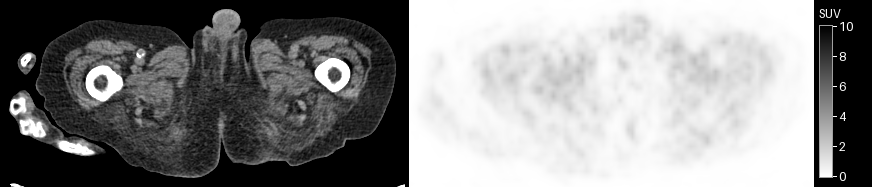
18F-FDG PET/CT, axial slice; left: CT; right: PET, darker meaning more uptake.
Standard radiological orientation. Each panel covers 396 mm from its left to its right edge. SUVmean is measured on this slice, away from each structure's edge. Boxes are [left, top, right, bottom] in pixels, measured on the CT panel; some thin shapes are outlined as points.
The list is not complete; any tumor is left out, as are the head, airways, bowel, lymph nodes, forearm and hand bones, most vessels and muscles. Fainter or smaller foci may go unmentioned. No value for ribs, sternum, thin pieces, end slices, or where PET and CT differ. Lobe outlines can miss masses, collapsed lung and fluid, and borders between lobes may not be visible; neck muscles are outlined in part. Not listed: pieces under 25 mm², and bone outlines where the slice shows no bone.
Upper thighs.
Outlined structures:
Left gluteus maximus: [279, 99, 340, 148]; SUVmean 1.1
Right gluteus maximus: [104, 111, 174, 159]; SUVmean 0.8
Left femur: [315, 58, 349, 91]; SUVmean 1.3
Right femur: [86, 65, 122, 101]; SUVmean 1.4